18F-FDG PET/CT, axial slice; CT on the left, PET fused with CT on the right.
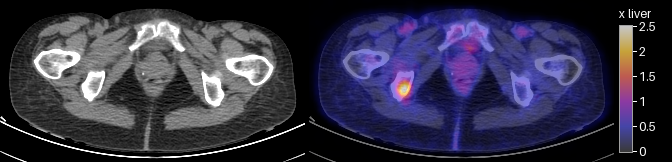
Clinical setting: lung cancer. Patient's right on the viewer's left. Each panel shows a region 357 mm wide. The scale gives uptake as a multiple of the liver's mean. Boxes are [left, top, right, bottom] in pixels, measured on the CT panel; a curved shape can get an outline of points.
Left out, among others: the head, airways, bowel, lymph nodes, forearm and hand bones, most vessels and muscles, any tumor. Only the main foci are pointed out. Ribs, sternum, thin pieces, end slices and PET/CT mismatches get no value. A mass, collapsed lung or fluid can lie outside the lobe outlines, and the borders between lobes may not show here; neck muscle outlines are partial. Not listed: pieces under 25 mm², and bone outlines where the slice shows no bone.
Pelvic level.
| Structure | Location | Uptake |
|---|---|---|
| urinary bladder | [151, 43, 164, 48] | - |
| left femoral vein | [206, 30, 210, 34] | - |
| left gluteus maximus | [167, 94, 250, 129] | mean uptake 0.3 times the liver's |
| right gluteus maximus | [59, 89, 131, 127] | mean uptake 0.3 times the liver's |
| left iliopsoas | [222, 38, 242, 52] | mean uptake 0.3 times the liver's |
| right iliopsoas | [68, 32, 86, 48] | mean uptake 0.4 times the liver's |
| left ischium | [202, 72, 223, 106] | mean uptake 0.5 times the liver's |
| left pubic bone | [157, 21, 184, 51] | mean uptake 0.7 times the liver's |
| right ischium | [81, 71, 104, 100] | - |
| right pubic bone | [129, 23, 155, 51] | mean uptake 0.8 times the liver's |
| left femur | [226, 55, 272, 84] | mean uptake 0.3 times the liver's |
| right femur | [35, 48, 80, 78] | mean uptake 0.5 times the liver's |
Focal uptake in the right ischium, at [91, 84, 99, 93]: peak above 2.5 times the liver's mean, the top of the scale.